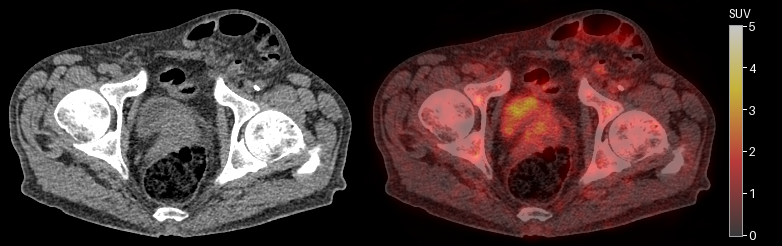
PET/CT with FDG, axial slice; CT on the left, PET fused with CT on the right.
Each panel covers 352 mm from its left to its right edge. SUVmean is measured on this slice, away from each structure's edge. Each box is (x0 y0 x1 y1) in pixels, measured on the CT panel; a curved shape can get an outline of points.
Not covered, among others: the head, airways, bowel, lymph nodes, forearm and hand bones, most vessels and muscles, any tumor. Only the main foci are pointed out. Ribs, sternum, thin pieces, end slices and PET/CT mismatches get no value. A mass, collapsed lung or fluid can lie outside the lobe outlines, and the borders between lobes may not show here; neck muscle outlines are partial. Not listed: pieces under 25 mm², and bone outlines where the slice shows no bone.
The slice passes through the pelvis.
The urinary bladder is at (138 97 195 133), peak SUV 3.3 in this picture. Left femoral artery: (255 80 266 90). Right femoral artery: (98 63 107 73). Left femoral vein at (244 82 254 91). Right femoral vein: (108 63 120 76). Left gluteus maximus, (192 179 318 225), SUVmean 0.6. Right gluteus maximus outline 35,157 78,169 96,182 117,189 141,206 146,219 143,222 130,221 44,187 31,165: SUVmean 0.6. Right gluteus medius, (21 112 47 153), SUVmean 0.7. Right gluteus minimus: (41 128 55 142). Left iliopsoas (264 86 304 122): SUVmean 0.7. The right iliopsoas is at (65 66 95 84), SUVmean 0.7. Left hip bone around the acetabulum, outline 219,77 228,89 256,104 256,112 241,124 238,134 265,160 256,171 220,184 216,180 227,163 235,117 213,95 213,86, SUVmean 1.4. Right hip bone around the acetabulum, outline 141,71 145,71 147,76 145,89 131,97 121,110 120,155 126,169 121,173 105,160 89,155 77,146 106,133 115,121 116,109 101,93 101,86 125,82, SUVmean 1.4. Coccyx or lowest sacrum at (155 208 183 219). Left femur, (245 110 320 174), SUVmean 1.2. Right femur, (54 89 110 143), SUVmean 1.1.